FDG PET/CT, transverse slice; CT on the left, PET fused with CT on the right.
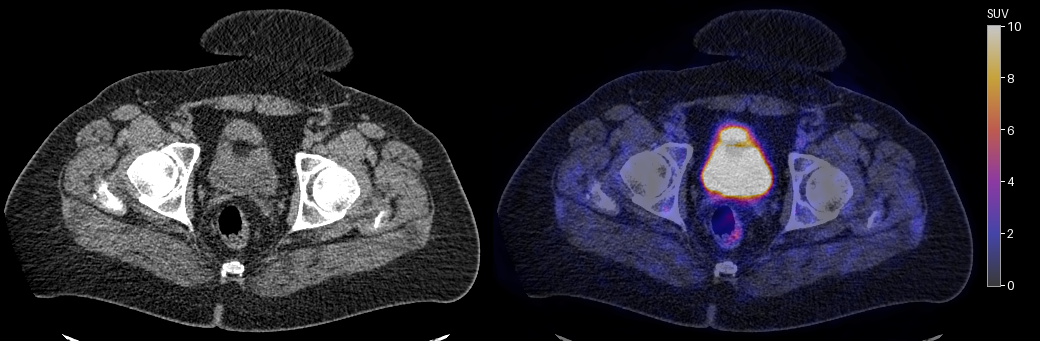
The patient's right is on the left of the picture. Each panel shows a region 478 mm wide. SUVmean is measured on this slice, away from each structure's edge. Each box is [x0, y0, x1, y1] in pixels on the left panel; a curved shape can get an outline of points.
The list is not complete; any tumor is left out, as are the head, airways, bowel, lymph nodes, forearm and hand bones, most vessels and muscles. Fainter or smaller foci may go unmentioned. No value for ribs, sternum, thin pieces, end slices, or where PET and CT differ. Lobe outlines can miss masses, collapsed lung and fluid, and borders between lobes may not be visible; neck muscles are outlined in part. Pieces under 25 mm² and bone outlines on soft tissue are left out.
Pelvic level.
Structures:
- Urinary bladder: [208, 122, 277, 194]; peak over SUV 10, where the scale ends
- Left external iliac or femoral artery: [314, 132, 325, 140]
- Right external iliac or femoral artery: [171, 123, 180, 131]
- Left external iliac or femoral vein: [301, 135, 313, 148]
- Right external iliac or femoral vein: [180, 126, 193, 139]
- Left gluteus maximus: [254, 230, 420, 296]; SUVmean about 0.8
- Right gluteus maximus: [71, 206, 207, 285]; SUVmean about 0.8
- Right gluteus medius: [64, 160, 102, 205]; SUVmean about 1.3
- Left gluteus minimus: [369, 172, 384, 206]
- Left iliopsoas: [320, 130, 364, 159]; SUVmean about 1.0
- Right iliopsoas: [129, 116, 168, 143]; SUVmean about 0.8
- Left hip bone around the acetabulum: [291, 152, 344, 231]; SUVmean about 1.3
- Right hip bone around the acetabulum: [141, 143, 199, 225]; SUVmean about 1.3
- Sacrum: [221, 261, 243, 276]
- Left femur: [312, 166, 360, 214] and [369, 210, 386, 228]; SUVmean about 0.6
- Right femur: [127, 150, 177, 198] and [94, 180, 123, 211]; SUVmean about 0.5
Further areas of uptake in the abdomen or pelvis: [239, 231, 245, 238]; peak SUV 4.9 in this picture.